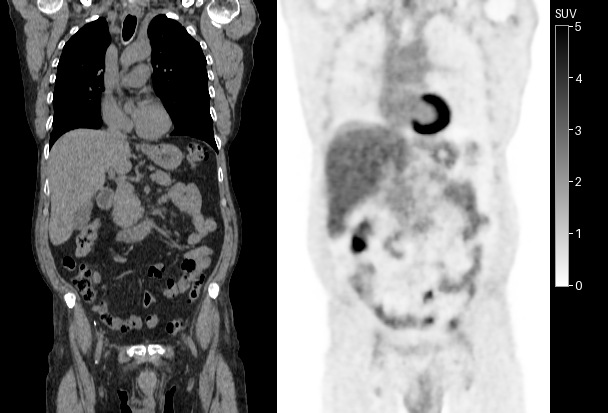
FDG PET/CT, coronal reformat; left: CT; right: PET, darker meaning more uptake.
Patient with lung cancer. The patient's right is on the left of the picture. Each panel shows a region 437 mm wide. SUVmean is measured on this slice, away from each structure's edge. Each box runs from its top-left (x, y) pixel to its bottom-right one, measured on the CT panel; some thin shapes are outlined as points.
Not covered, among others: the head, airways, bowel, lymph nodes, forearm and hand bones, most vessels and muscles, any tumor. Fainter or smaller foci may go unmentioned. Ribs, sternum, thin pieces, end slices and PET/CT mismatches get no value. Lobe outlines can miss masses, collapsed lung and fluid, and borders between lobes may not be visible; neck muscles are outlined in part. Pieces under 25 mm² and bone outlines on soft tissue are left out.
The plane lies in the middle of the trunk.
The gallbladder is at (71, 200) to (91, 229), SUVmean 0.8. The liver is at (49, 130) to (130, 245), SUVmean 2.7. The left lower lobe is at (171, 102) to (216, 150), SUVmean 0.3. The right lower lobe is at outline (90, 118) (91, 120) (100, 120) (99, 126) (79, 126) (68, 129) (59, 134) (49, 147) (49, 137) (54, 128) (73, 121) (89, 120), SUVmean 1.2. The right middle lobe is at (53, 88) to (100, 129), SUVmean 0.5. Left upper lobe, (147, 16) to (208, 120), SUVmean 0.5. Right upper lobe (54, 18) to (109, 90): SUVmean 0.5. Pancreas, (112, 183) to (137, 229) and (152, 170) to (171, 185), SUVmean 1.8. The stomach is at (142, 144) to (182, 169), SUVmean 1.9. The myocardium is at outline (150, 100) (157, 100) (163, 104) (171, 118) (171, 126) (168, 131) (157, 138) (144, 138) (137, 134) (135, 129) (136, 125) (145, 134) (155, 134) (164, 126) (164, 118) (161, 112) (153, 104) (149, 104), above SUV 5, the top of the scale. The left atrium is at (133, 102) to (146, 120). The right atrium is at (101, 100) to (130, 131), SUVmean 1.8. The left ventricle is at (136, 104) to (163, 133), SUVmean 4.2. Aorta (119, 42) to (150, 68) and (115, 84) to (122, 96) and (124, 104) to (130, 108): SUVmean 2.1. Left femoral artery at (187, 337) to (196, 354). The right femoral artery is at (95, 337) to (101, 361). Inferior vena cava (108, 128) to (125, 140): SUVmean 2.1. Portal and splenic vein at (115, 179) to (129, 187) and (108, 167) to (113, 177) and (149, 174) to (154, 178). The pulmonary artery is at (122, 65) to (148, 87), SUVmean 1.9. The left iliopsoas is at (197, 297) to (212, 347), SUVmean 0.5. The right iliopsoas is at (76, 309) to (91, 350), SUVmean 0.5. Left pubic bone near the pubic tubercle at (148, 344) to (163, 354). Left ilium at (208, 283) to (218, 298). Right pubic bone near the pubic tubercle at (127, 344) to (144, 356). The right ilium is at (65, 293) to (74, 307). Left clavicle at (182, 0) to (193, 6). Right clavicle: (81, 0) to (89, 6). Left humerus, (207, 0) to (238, 24), SUVmean 0.2. Right humerus, (37, 0) to (61, 13), SUVmean 0.4. Left scapula: (211, 21) to (221, 27) and (197, 0) to (201, 4). Right ribs: (86, 14) to (97, 22) and (70, 28) to (77, 34) and (58, 40) to (63, 48) and (53, 60) to (57, 66) and (49, 76) to (54, 83) and (47, 93) to (52, 103) and (46, 116) to (52, 131) and (44, 144) to (48, 157) and (44, 181) to (48, 194). Left ribs at (167, 12) to (177, 20) and (187, 26) to (194, 36) and (200, 42) to (205, 48) and (206, 56) to (211, 64) and (208, 72) to (212, 80) and (208, 88) to (213, 97) and (210, 107) to (215, 120) and (214, 135) to (219, 148) and (219, 169) to (221, 182).
There is also increased uptake at (75, 235) to (87, 250) (peak above SUV 5, the top of the scale).